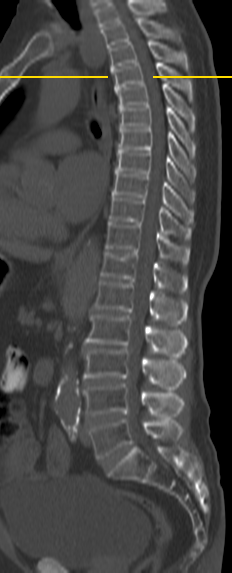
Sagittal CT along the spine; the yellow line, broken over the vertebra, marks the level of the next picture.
Level: T4.
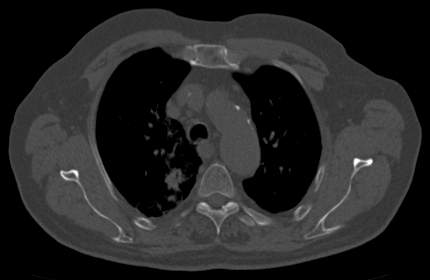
Transverse CT slice, bone window.
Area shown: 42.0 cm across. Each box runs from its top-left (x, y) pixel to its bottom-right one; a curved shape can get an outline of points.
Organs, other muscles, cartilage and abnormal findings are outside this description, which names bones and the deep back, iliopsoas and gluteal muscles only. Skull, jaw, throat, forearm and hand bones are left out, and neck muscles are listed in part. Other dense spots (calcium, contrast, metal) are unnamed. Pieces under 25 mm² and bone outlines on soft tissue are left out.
The T4 vertebra is at (198, 163) to (233, 196) and (197, 205) to (237, 231). Part of T5 at (240, 215) to (253, 225) and (223, 202) to (236, 207) and (200, 202) to (208, 205). Left 2nd rib at (274, 61) to (302, 84). The left 3rd rib is at (315, 166) to (324, 190). Left 4th rib: (294, 206) to (310, 221). Left 5th rib at (241, 205) to (271, 224). Right 3rd rib at (91, 141) to (117, 201). Right 4th rib at (134, 217) to (156, 228). Sternum: (186, 44) to (236, 68). Left scapula: outline (354, 158) (370, 158) (372, 163) (355, 173) (347, 196) (326, 217) (324, 223) (327, 227) (338, 227) (322, 234) (312, 232) (318, 221) (345, 195). The right scapula is at outline (71, 169) (78, 171) (79, 181) (89, 202) (117, 224) (131, 240) (115, 240) (118, 233) (115, 225) (89, 205) (76, 182) (65, 180) (60, 175) (62, 170). Left deep back muscles: (223, 218) to (259, 241). The right deep back muscles are at (178, 217) to (213, 241).